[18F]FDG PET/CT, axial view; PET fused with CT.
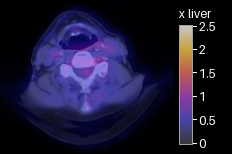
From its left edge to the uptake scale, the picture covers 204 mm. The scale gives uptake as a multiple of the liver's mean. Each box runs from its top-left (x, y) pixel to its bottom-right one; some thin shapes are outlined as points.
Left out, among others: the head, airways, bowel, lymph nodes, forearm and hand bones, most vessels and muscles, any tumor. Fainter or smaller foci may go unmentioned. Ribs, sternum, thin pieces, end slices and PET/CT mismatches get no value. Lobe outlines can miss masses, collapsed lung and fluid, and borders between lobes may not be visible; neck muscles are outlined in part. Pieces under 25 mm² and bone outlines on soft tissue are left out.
Middle of the neck.
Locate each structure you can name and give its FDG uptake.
The cervical vertebrae (parts of two levels) are at (73, 52) to (92, 66) and outline (102, 62) (107, 64) (106, 74) (95, 75) (88, 86) (88, 92) (81, 91) (82, 87) (76, 79) (71, 76) (64, 77) (60, 73) (61, 65) (64, 64) (70, 67) (77, 77) (87, 79).